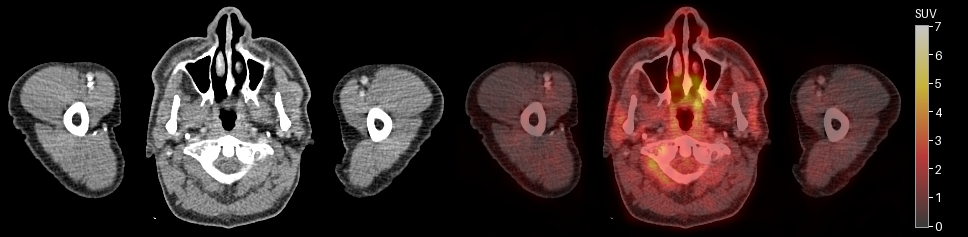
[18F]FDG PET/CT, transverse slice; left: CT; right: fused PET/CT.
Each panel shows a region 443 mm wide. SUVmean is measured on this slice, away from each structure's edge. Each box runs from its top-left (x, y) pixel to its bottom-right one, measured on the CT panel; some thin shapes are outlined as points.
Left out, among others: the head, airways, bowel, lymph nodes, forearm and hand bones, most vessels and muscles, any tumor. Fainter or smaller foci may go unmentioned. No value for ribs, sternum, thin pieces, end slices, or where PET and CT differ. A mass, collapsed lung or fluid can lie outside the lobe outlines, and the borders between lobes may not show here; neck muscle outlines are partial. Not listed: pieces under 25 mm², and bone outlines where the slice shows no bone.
Level of the upper cervical spine.
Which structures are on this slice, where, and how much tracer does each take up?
Left humerus (367, 107) to (391, 141): mean SUV 0.7. Right humerus (64, 102) to (88, 135): mean SUV 0.9. Cervical vertebrae (parts of two levels), outline (226, 136) (249, 144) (268, 145) (273, 152) (260, 157) (260, 151) (255, 150) (251, 161) (243, 161) (234, 144) (223, 143) (218, 155) (210, 162) (211, 166) (223, 174) (242, 175) (231, 183) (222, 183) (212, 177) (198, 158) (186, 153) (185, 148) and (223, 144) to (233, 155), mean SUV 2.6.
Focal uptake at the level of the upper neck, over 4 cm in front of the spine, at (227, 77) to (247, 108): SUV up to 4.9 here.